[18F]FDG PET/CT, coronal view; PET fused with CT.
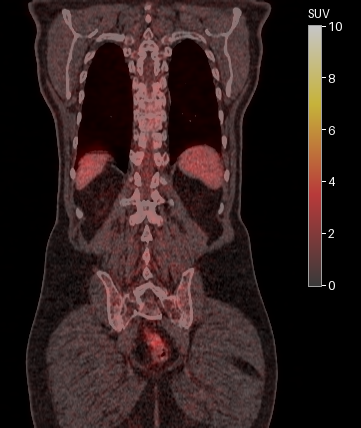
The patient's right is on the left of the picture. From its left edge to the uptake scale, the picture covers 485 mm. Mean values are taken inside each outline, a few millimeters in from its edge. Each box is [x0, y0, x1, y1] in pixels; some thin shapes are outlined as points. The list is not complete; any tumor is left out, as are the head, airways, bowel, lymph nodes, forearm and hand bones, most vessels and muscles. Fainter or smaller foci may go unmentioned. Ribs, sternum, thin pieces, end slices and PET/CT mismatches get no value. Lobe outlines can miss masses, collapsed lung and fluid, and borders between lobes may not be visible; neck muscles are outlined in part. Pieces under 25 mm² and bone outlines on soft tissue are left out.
The plane lies in the back part of the trunk.
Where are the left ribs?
At [170, 32, 205, 42] and [164, 47, 171, 55] and [205, 51, 213, 61] and [161, 60, 166, 72] and [213, 69, 218, 80] and [159, 75, 165, 89] and [215, 88, 220, 98] and [161, 94, 165, 104] and [219, 111, 222, 123] and [162, 111, 165, 119] and [162, 131, 165, 140] and [222, 137, 226, 147] and [162, 154, 168, 164] and [225, 169, 229, 179] and [161, 178, 165, 183] and [218, 203, 222, 213].
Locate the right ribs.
At [97, 34, 124, 40] and [123, 47, 130, 55] and [84, 53, 93, 63] and [128, 60, 135, 72] and [80, 71, 86, 83] and [133, 77, 136, 89] and [79, 92, 83, 102] and [133, 94, 137, 104] and [134, 111, 136, 119] and [77, 113, 80, 125] and [134, 130, 137, 140] and [73, 137, 77, 145] and [130, 150, 133, 160] and [70, 167, 74, 177] and [76, 208, 81, 217].
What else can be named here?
Right deep back muscles: [106, 220, 141, 284] and [122, 11, 144, 40]; SUVmean about 0.8
Vertebrae (parts of 15 levels): [146, 15, 149, 22] and [143, 28, 151, 38] and [162, 34, 170, 44] and [125, 36, 133, 44] and [138, 41, 157, 52] and [131, 51, 145, 63] and [151, 53, 165, 63] and [137, 62, 142, 74] and [154, 62, 159, 74] and [137, 83, 147, 98] and [150, 83, 160, 98] and [137, 99, 161, 115] and [138, 116, 161, 130] and [138, 133, 147, 147] and [151, 133, 161, 147] and [134, 152, 143, 164] and [154, 152, 161, 164] and [134, 173, 140, 185] and [150, 173, 158, 187] and [120, 188, 163, 222] and [169, 199, 172, 204] and [129, 214, 133, 224] and [157, 216, 161, 224] and [141, 225, 151, 241] and [142, 248, 149, 264] and [143, 267, 150, 279]; SUVmean about 1.4
Left gluteus maximus: [172, 298, 259, 427]; SUVmean about 0.5
Right ilium: [97, 270, 121, 331]; SUVmean about 1.3
Left ilium: [176, 268, 193, 328]; SUVmean about 1.3
Right lower lobe: [77, 56, 130, 170]; SUVmean about 0.5
Left scapula: outline 234,8 238,8 240,14 236,25 226,39 226,52 231,66 231,83 229,95 227,95 226,86 230,76 230,69 224,52 225,39 221,35 219,37 206,35 205,30 207,28 207,31 213,36 220,32 226,32 232,25
Liver: [75, 154, 106, 189]; SUVmean about 2.3
Right upper lobe: [94, 43, 121, 59]
Left lower lobe: [168, 41, 219, 162]; SUVmean about 0.5
Right gluteus medius: [89, 276, 105, 314]; SUVmean about 0.6
Right scapula: outline 63,9 68,11 70,25 74,31 82,36 75,39 67,66 68,98 66,95 65,73 73,34 65,23 62,14 and [84, 30, 95, 37]
Right gluteus maximus: [51, 304, 140, 427]; SUVmean about 0.6
Left gluteus medius: [192, 272, 208, 311]; SUVmean about 0.8
Left deep back muscles: [152, 206, 190, 277] and [151, 9, 171, 38]; SUVmean about 0.9
Sacrum: [120, 282, 182, 328]; SUVmean about 1.2
Spleen: [178, 145, 222, 189]; SUVmean about 2.1